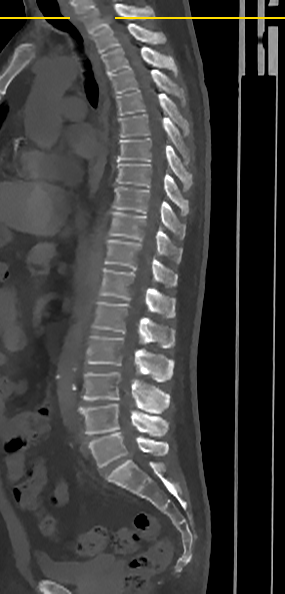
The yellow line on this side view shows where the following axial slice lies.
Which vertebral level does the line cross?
The slice is at T1.
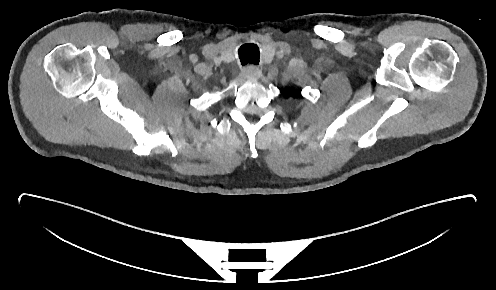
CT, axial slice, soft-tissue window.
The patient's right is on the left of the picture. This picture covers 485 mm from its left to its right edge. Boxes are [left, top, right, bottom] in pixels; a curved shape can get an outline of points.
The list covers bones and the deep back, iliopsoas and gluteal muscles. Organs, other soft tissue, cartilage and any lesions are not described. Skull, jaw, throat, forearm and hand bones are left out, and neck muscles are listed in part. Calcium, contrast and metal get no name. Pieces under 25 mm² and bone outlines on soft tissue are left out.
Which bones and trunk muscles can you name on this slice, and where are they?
| Structure | Location |
|---|---|
| T1 vertebra | [235, 84, 270, 106] and outline 232,110 241,113 251,124 256,124 262,116 273,112 271,120 254,133 256,157 252,157 249,138 242,125 231,117 |
| part of T2 | [217, 119, 230, 132] and [280, 122, 290, 132] |
| left 1st rib | [301, 87, 319, 101] and [269, 86, 277, 95] |
| left 2nd rib | [294, 121, 301, 125] |
| right 1st rib | outline 232,85 235,86 234,92 221,96 205,109 197,109 190,103 190,99 200,94 218,94 |
| right 2nd rib | [208, 118, 218, 126] |
| left clavicle | [306, 23, 341, 39] |
| right clavicle | [160, 29, 188, 43] |
| left humerus | [409, 38, 458, 91] |
| right humerus | [44, 43, 96, 96] |
| left scapula | outline 398,41 404,41 404,48 395,57 394,67 408,72 415,84 414,93 400,92 408,103 406,106 378,124 371,145 358,146 356,140 390,102 388,97 373,103 343,137 330,139 323,146 330,127 345,124 350,112 381,94 378,72 387,51 |
| right scapula | outline 97,74 114,84 117,105 131,122 142,127 147,137 165,137 176,150 174,156 162,151 138,154 135,138 107,116 96,99 84,102 77,97 91,86 and [98, 46, 106, 54] |
| left deep back muscles | [257, 125, 285, 155] |
| right deep back muscles | [217, 127, 245, 157] |